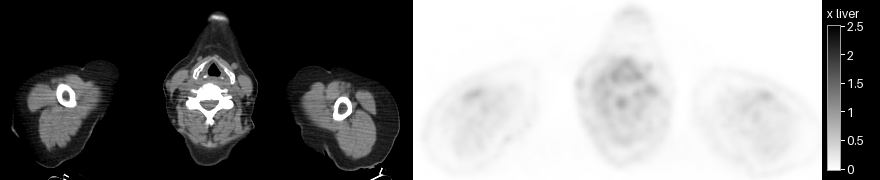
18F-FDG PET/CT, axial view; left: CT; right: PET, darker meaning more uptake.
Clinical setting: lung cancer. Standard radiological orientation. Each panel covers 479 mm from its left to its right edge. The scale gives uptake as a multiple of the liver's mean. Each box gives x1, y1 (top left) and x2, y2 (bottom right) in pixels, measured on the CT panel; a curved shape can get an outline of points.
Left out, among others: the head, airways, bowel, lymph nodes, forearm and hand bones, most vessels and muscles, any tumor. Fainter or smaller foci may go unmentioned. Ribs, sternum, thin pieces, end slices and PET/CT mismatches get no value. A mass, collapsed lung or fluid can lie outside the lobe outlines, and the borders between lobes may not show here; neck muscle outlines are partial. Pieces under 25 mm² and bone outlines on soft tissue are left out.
Level of the middle cervical spine.
[{"structure": "left humerus", "location": "x1=333 y1=97 x2=351 y2=120", "uptake": "mean uptake 0.3 times the liver's"}, {"structure": "right humerus", "location": "x1=56 y1=85 x2=75 y2=106", "uptake": "mean uptake 0.5 times the liver's"}, {"structure": "cervical vertebrae (parts of two levels)", "location": "x1=204 y1=85 x2=212 y2=87 and x1=186 y1=87 x2=232 y2=123"}]